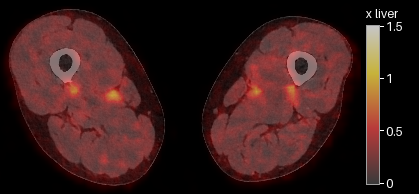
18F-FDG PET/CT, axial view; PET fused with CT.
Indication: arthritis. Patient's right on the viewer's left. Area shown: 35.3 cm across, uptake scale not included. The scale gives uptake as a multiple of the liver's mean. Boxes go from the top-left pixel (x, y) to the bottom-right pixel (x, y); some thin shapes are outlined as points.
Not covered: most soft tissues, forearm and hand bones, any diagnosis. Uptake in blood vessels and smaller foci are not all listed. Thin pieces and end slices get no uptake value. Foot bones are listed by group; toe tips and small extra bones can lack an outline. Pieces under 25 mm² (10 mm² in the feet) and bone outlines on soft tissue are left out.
Thighs.
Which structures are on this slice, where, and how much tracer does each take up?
[{"structure": "left femur", "location": "(287, 49) to (317, 84)", "uptake": "about 0.1 x liver"}, {"structure": "right femur", "location": "(49, 46) to (80, 81)", "uptake": "about 0.1 x liver"}]